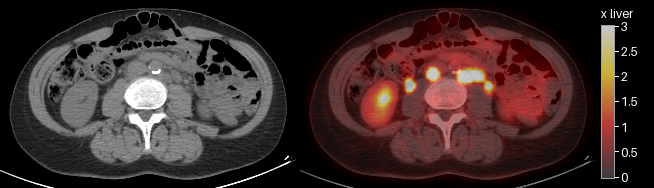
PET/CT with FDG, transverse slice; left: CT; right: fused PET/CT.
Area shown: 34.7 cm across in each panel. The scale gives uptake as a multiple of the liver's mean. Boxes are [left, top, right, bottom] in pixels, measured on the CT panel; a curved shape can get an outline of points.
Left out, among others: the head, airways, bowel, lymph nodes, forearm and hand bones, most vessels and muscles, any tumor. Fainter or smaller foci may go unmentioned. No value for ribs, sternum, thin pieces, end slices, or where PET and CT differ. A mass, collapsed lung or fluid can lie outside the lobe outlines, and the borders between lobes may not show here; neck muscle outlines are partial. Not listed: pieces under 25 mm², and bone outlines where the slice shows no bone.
Abdomen.
The left kidney is at [199, 104, 208, 116]. Right kidney [61, 81, 97, 125]: about 1.6 x liver. Aorta at [149, 61, 161, 72]. The IVC is at [127, 61, 147, 72]. Left paraspinal muscles, [152, 125, 199, 161], about 0.3 x liver. Right paraspinal muscles, [93, 127, 142, 161], about 0.4 x liver. Left psoas muscle, [169, 85, 190, 116], about 0.3 x liver. Right psoas muscle [102, 81, 124, 116]: about 0.4 x liver. Vertebra at [125, 79, 165, 108] and outline 157,114 164,116 150,127 148,148 146,148 142,129 136,123 131,122 130,117 135,115 143,122 147,122.
Increased uptake in or close to the right kidney lies at [78, 91, 89, 106]; peak above the display maximum of 3 x liver.
There is increased uptake at [157, 69, 184, 82], [126, 67, 138, 80], [105, 79, 114, 91] and [185, 82, 192, 91] (brightest of these: peak above the display maximum of 3 x liver).